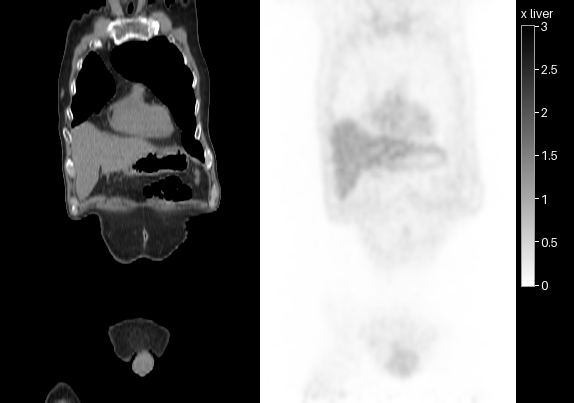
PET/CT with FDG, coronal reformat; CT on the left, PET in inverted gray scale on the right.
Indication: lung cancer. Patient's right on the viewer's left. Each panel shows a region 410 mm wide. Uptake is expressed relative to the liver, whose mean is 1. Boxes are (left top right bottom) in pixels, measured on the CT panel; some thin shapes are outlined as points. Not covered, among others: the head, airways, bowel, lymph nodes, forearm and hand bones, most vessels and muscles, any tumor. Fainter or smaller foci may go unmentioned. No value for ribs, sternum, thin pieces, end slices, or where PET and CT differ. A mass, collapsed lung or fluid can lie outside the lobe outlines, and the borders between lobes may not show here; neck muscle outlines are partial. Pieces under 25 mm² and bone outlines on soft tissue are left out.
The plane lies in the front part of the trunk.
On this slice:
- Liver: (71 122 156 199); here 0.9 times the whole liver's mean
- Left lower lobe: (184 131 203 161)
- Right middle lobe: (71 87 114 124); mean uptake 0.1 times the liver's
- Left upper lobe: (110 37 194 143); mean uptake 0.1 times the liver's
- Right upper lobe: (75 53 114 96); mean uptake 0.1 times the liver's
- Spleen: (195 169 199 183)
- Stomach: (121 147 188 174); mean uptake 0.4 times the liver's
- Myocardium: (146 103 174 136)
- Left ventricle: (153 109 169 133); mean uptake 0.6 times the liver's
- Right ventricle: (111 84 156 136); mean uptake 0.6 times the liver's
- Sternum: (109 19 150 43)
- Right ribs: (90 41 96 46) and (78 59 82 68) and (72 81 74 93) and (67 109 72 118) and (64 128 71 140) and (67 159 71 165)
- Left ribs: (170 37 174 43) and (184 56 186 65) and (192 75 196 86) and (195 100 198 115) and (195 125 200 140) and (205 150 210 155)